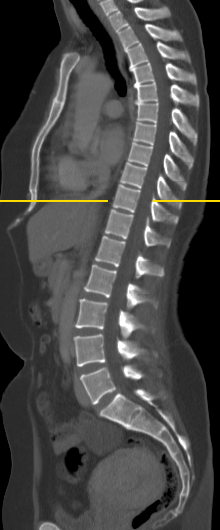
The yellow line on this side view shows where the following axial slice lies.
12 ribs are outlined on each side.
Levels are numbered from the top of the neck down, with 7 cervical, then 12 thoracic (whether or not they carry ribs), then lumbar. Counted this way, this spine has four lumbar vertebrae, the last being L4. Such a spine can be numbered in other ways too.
The line crosses the T10 vertebral body.
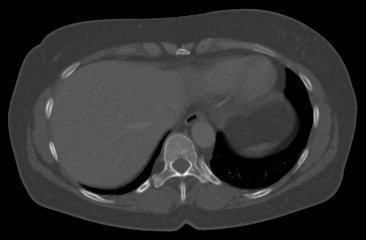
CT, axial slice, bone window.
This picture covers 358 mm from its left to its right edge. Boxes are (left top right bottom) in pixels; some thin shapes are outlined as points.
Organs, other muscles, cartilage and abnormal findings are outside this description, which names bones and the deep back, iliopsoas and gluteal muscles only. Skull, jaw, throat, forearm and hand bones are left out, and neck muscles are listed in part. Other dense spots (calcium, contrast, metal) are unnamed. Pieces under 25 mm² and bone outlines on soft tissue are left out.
Part of T9: (180 183 185 201). The T10 vertebra is at (154 134 207 187). Left 5th rib at (254 45 273 55). Left 6th rib at (299 72 312 88). Left 7th rib at (314 105 318 125). Left 8th rib at (296 148 307 168). Left 9th rib: (245 188 272 198). Left 10th rib: (199 160 221 184). The right 6th rib is at (62 62 79 76). Right 7th rib: (46 97 52 116). The right 8th rib is at (49 142 56 159). The right 9th rib is at (79 189 112 202). Right 10th rib: (136 175 156 192). Sternum: (177 48 188 53). The left deep back muscles are at (188 182 233 207). Right deep back muscles at (133 182 178 210).